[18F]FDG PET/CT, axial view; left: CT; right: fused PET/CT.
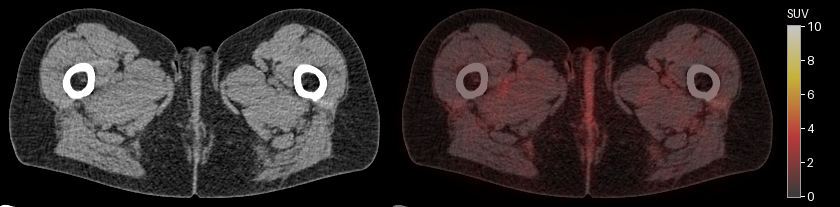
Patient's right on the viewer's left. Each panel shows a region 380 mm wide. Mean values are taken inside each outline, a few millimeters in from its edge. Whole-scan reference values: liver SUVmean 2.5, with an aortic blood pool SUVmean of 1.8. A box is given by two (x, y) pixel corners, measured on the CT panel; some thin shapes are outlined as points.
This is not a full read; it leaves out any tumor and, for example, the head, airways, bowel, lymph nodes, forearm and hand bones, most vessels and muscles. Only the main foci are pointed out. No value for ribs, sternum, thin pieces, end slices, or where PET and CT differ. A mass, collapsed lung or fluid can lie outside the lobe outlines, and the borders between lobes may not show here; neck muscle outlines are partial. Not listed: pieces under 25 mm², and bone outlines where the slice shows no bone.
Upper thighs.
[{"structure": "left gluteus maximus", "location": "(268, 114)-(330, 174)", "uptake": "SUVmean 0.7"}, {"structure": "right gluteus maximus", "location": "(59, 115)-(139, 173)", "uptake": "SUVmean 0.7"}, {"structure": "left femur", "location": "(294, 64)-(326, 100)", "uptake": "SUVmean 0.5"}, {"structure": "right femur", "location": "(63, 62)-(94, 98)", "uptake": "SUVmean 0.7"}]